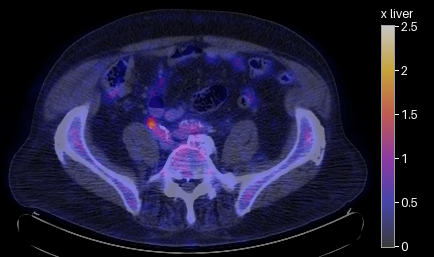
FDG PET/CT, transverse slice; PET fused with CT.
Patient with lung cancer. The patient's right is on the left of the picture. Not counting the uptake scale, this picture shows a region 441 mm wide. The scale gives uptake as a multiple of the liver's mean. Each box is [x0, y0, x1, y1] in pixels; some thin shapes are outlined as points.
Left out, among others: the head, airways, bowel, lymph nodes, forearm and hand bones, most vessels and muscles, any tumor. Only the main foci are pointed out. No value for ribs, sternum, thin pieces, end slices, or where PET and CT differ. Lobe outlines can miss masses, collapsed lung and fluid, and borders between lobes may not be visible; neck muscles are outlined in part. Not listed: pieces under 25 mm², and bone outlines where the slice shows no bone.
Pelvic level.
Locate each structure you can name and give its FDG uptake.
[{"structure": "left common iliac artery", "location": "[179, 120, 212, 131]"}, {"structure": "right iliac artery", "location": "[150, 122, 167, 136]"}, {"structure": "left common iliac vein", "location": "[174, 128, 193, 138]"}, {"structure": "right common iliac vein", "location": "[160, 135, 173, 149]"}, {"structure": "left paraspinal muscles", "location": "[196, 203, 234, 232]", "uptake": "about 0.2 x liver"}, {"structure": "right paraspinal muscles", "location": "[141, 197, 184, 231]", "uptake": "about 0.3 x liver"}, {"structure": "left gluteus medius", "location": "[255, 162, 316, 207]", "uptake": "about 0.2 x liver"}, {"structure": "right gluteus medius", "location": "outline 69,162 110,186 118,195 120,204 111,203 72,179 64,170 64,165", "uptake": "about 0.2 x liver"}, {"structure": "left psoas muscle", "location": "[222, 121, 256, 164]", "uptake": "about 0.2 x liver"}, {"structure": "left iliacus muscle", "location": "outline 292,123 295,126 296,138 288,154 268,167 253,170 251,166 273,158 280,151"}, {"structure": "right psoas muscle", "location": "[124, 124, 157, 164]", "uptake": "about 0.2 x liver"}, {"structure": "right iliopsoas muscle", "location": "[92, 146, 121, 170]"}, {"structure": "left iliac bone", "location": "outline 297,108 310,111 323,130 324,143 319,163 309,160 279,176 260,191 248,211 238,214 235,204 243,179 248,175 270,170 282,162 293,149 297,139", "uptake": "about 0.6 x liver"}, {"structure": "right iliac bone", "location": "outline 83,105 88,107 82,130 85,145 101,165 133,183 140,203 136,214 127,209 118,192 96,173 71,158 65,156 61,161 58,157 54,138 56,131 71,110", "uptake": "about 0.5 x liver"}, {"structure": "sacrum", "location": "[229, 177, 235, 186]"}, {"structure": "vertebra", "location": "outline 195,135 210,138 212,150 208,157 214,168 227,176 230,182 226,187 211,184 210,191 198,195 192,201 194,219 189,222 185,200 179,195 168,196 160,188 158,181 150,179 161,171 174,150 185,145 189,137", "uptake": "about 0.6 x liver"}]